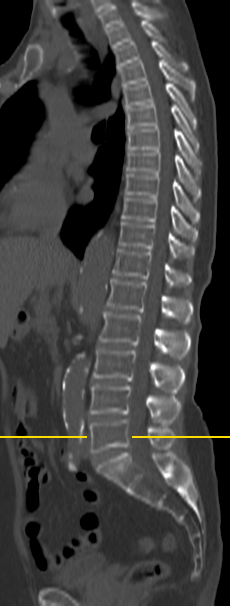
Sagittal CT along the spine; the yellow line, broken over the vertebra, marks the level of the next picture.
The line crosses the L5 vertebral body.
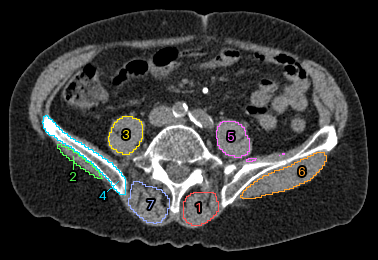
Axial CT, soft-tissue window.
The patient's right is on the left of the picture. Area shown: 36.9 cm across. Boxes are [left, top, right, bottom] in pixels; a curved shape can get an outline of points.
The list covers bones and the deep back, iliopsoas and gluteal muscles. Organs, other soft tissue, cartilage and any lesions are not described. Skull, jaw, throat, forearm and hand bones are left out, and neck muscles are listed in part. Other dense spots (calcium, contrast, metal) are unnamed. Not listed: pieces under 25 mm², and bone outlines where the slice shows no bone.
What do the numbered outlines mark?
1: left deep back muscles
2: right gluteus medius
3: right psoas
4: right ilium
5: left psoas and iliacus
6: left gluteus medius
7: right deep back muscles
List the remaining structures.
L5 vertebra: outline 171,126 190,127 210,155 221,161 218,165 214,165 216,159 213,157 181,163 162,158 156,161 174,184 181,184 194,172 201,175 201,183 194,183 182,193 175,212 171,209 173,193 170,187 153,177 153,169 145,171 134,161 137,156 145,154 162,130
Left ilium: outline 323,126 335,129 336,143 332,148 320,149 286,165 268,169 253,178 232,202 222,206 223,186 229,184 245,164 290,158
Sacrum: [223, 164, 235, 174]